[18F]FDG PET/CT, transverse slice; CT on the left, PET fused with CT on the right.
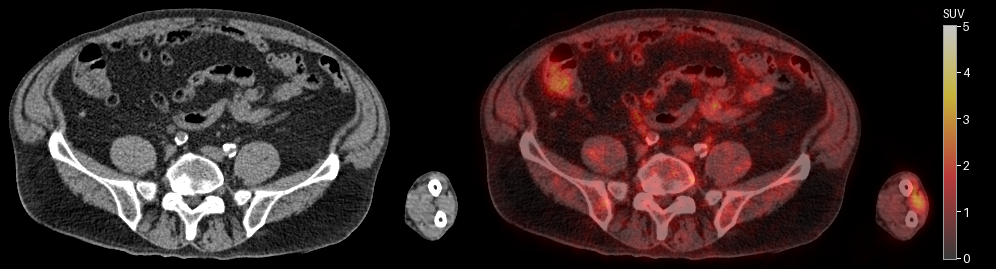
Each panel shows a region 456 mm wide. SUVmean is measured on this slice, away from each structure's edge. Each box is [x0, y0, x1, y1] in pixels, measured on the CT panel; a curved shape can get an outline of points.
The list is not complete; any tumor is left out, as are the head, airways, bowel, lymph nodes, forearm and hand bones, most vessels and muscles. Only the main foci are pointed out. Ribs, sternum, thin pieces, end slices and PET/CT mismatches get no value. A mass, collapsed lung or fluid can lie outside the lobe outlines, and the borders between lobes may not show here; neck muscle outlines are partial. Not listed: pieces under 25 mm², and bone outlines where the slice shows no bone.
Level of the iliac crests.
Left iliac artery: [223, 144, 237, 157]. Right iliac artery at [175, 132, 186, 143]. Left iliac vein: [201, 146, 225, 161]. The right common iliac vein is at [164, 144, 176, 155]. Left deep back muscles [200, 218, 240, 249]: SUVmean about 0.8. Right deep back muscles, [143, 210, 183, 246], SUVmean about 0.7. The left gluteus medius is at [269, 181, 330, 220], SUVmean about 0.8. The right gluteus medius is at outline 57,162 103,187 113,198 113,211 95,205 70,189 55,171, SUVmean about 0.8. Left psoas [235, 142, 276, 181]: SUVmean about 1.0. Left iliacus: [261, 175, 297, 189]. Right psoas [112, 136, 153, 171]: SUVmean about 1.1. Right iliacus outline 77,150 102,162 110,169 123,173 125,177 107,177 92,171 78,160 75,154: SUVmean about 0.8. The left ilium is at outline 332,152 339,161 336,175 278,197 271,204 262,225 247,237 243,219 255,192 274,192 296,186 313,175, SUVmean about 1.1. Right ilium outline 60,129 69,151 87,169 107,179 133,182 140,212 136,229 130,228 118,214 117,201 106,186 50,154 50,135: SUVmean about 1.1. Sacrum [137, 181, 156, 200] and [234, 190, 250, 205]: SUVmean about 0.8. Vertebra [167, 153, 223, 194] and outline 177,199 191,210 211,202 220,212 204,214 197,221 193,238 187,238 183,219 173,209 166,208 169,202: SUVmean about 1.2.